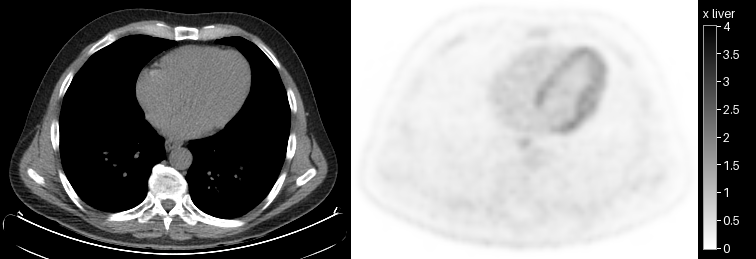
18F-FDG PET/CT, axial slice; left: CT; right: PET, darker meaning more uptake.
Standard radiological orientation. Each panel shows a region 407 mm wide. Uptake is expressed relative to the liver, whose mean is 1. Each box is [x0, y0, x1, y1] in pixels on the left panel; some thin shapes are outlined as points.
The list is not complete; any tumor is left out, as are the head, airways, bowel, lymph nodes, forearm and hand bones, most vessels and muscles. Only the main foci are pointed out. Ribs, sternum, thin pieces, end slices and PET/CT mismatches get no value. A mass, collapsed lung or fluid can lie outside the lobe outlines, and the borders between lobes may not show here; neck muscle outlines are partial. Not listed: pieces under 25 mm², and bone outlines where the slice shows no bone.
The slice passes through the chest.
Left lower lobe, [185, 124, 288, 217], mean uptake 0.3 times the liver's. The right lower lobe is at [60, 120, 164, 211], mean uptake 0.3 times the liver's. Right middle lobe, [60, 35, 174, 124], mean uptake 0.2 times the liver's. Left upper lobe, [216, 37, 289, 129], mean uptake 0.2 times the liver's. Myocardium outline 226,51 237,52 247,60 252,75 251,87 243,107 234,119 223,128 206,133 203,129 222,120 234,108 243,92 245,72 240,62 231,57 222,60 184,109 180,99 206,64: mean uptake 1.3 times the liver's. The left atrium is at [166, 112, 202, 138], mean uptake 0.7 times the liver's. The right atrium is at [135, 74, 178, 126], mean uptake 0.7 times the liver's. The left ventricle is at [185, 58, 244, 128], mean uptake 0.8 times the liver's. The right ventricle is at [153, 46, 223, 99], mean uptake 0.7 times the liver's. The aorta is at [169, 148, 192, 169], mean uptake 0.7 times the liver's. The left deep back muscles are at [171, 219, 210, 237], mean uptake 0.3 times the liver's. Right deep back muscles [126, 217, 163, 234]: mean uptake 0.3 times the liver's. Left scapula at [297, 169, 315, 184]. The right scapula is at [28, 169, 43, 183]. The sternum is at [174, 27, 199, 39]. The vertebrae (parts of two levels) are at [158, 167, 183, 188] and [150, 175, 154, 184] and outline 162,193 179,193 182,209 195,222 190,224 177,213 169,214 177,204 171,197 159,199 164,214 155,213 145,221 139,221 142,215 153,208 155,199 and [164, 218, 171, 227]. Right ribs: [89, 37, 109, 53] and [59, 74, 71, 96] and [51, 122, 58, 149] and [60, 174, 82, 209] and outline 149,193 153,202 138,216 122,220 110,218 114,214 140,205. The left ribs are at [261, 46, 279, 67] and [288, 90, 295, 112] and [286, 135, 295, 160] and [263, 175, 284, 208] and outline 186,195 203,213 222,220 238,221 241,224 223,226 198,220 183,204.